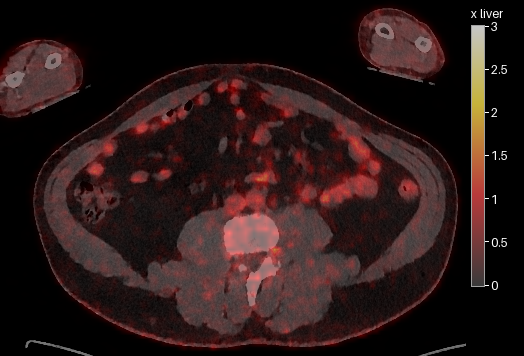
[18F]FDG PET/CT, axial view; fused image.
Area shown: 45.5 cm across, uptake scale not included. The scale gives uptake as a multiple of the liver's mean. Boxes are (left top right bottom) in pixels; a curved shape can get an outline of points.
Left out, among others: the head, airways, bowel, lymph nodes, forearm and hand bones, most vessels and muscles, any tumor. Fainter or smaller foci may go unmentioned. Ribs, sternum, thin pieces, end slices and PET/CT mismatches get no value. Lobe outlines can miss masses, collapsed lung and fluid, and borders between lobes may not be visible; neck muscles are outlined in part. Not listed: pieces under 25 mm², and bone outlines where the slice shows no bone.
The slice passes through the abdomen.
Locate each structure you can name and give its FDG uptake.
| Structure | Location | Uptake |
|---|---|---|
| aorta | (245 189 264 208) | mean uptake 0.9 times the liver's |
| inferior vena cava | (224 195 244 212) | mean uptake 0.8 times the liver's |
| left deep back muscles | (261 265 327 327) | mean uptake 0.2 times the liver's |
| right deep back muscles | (180 275 245 329) | mean uptake 0.2 times the liver's |
| left psoas | (277 208 327 252) | mean uptake 0.2 times the liver's |
| right psoas | (180 211 225 263) | mean uptake 0.2 times the liver's |
| vertebrae (parts of two levels) | (226 223 272 252) and (264 256 283 271) and outline 264,263 271,264 278,272 261,281 250,305 245,281 250,273 260,272 and (238 266 248 272) | mean uptake 0.5 times the liver's |